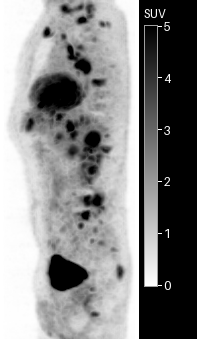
MIP of an FDG PET scan, seen from the left side, shoulders to thighs, in inverted gray scale.
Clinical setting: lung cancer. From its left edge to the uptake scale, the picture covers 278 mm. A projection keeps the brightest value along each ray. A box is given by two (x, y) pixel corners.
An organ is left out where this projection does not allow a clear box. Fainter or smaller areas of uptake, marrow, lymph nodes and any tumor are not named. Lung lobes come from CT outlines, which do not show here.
[{"structure": "heart", "location": "(26, 64)-(90, 117)", "uptake": "peak above SUV 5, the top of the scale"}, {"structure": "kidney region", "location": "(72, 134)-(107, 189)", "uptake": "peak SUV 4.9 in this picture"}]
Increased uptake at the level of the chest covers (64, 43)-(91, 74) (peak above SUV 5, the top of the scale). Focal uptake at the level of the abdomen, at (83, 194)-(102, 207): peak above SUV 5, the top of the scale. Focal uptake at the level of the lower neck or upper chest, at (75, 16)-(89, 24): peak above SUV 5, the top of the scale. There is a focus of increased uptake at the level of the pelvis (peak above SUV 5, the top of the scale), at (80, 211)-(90, 221). Focal uptake at the level of the chest, at (43, 29)-(53, 38): peak above SUV 5, the top of the scale. Focal uptake at the level of the lower neck, at (60, 4)-(84, 14): peak above SUV 5, the top of the scale. At the edge of a vertebra, degenerative change or muscle can take up FDG; infection, inflammation or a tumor can look the same.
Further areas of uptake project over the abdomen or pelvis at (47, 254)-(88, 291), (83, 130)-(100, 147), (65, 119)-(75, 132), (68, 146)-(77, 155), (26, 118)-(34, 129) and (69, 130)-(77, 140); highest among them: peak above SUV 5, the top of the scale.